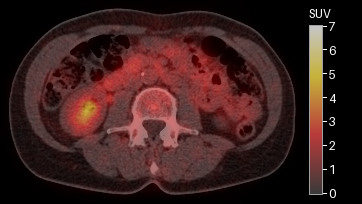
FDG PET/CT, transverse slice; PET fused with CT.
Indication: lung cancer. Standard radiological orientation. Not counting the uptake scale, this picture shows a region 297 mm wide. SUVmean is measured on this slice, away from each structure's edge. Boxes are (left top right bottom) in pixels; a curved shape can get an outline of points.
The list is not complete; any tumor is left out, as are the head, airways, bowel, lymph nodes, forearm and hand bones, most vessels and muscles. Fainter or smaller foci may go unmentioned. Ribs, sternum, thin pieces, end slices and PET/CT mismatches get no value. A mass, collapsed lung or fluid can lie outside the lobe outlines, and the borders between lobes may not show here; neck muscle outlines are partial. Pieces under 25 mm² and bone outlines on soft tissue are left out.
Abdomen.
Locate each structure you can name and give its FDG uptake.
[{"structure": "left kidney", "location": "(214 117 224 126)"}, {"structure": "right kidney", "location": "(60 84 106 134)", "uptake": "SUVmean 2.4"}, {"structure": "stomach", "location": "(145 38 183 56)"}, {"structure": "aorta", "location": "(142 67 158 83)"}, {"structure": "inferior vena cava", "location": "(124 75 141 88)"}, {"structure": "left deep back muscles", "location": "(160 137 218 179)", "uptake": "SUVmean 0.7"}, {"structure": "right deep back muscles", "location": "(88 135 149 177)", "uptake": "SUVmean 0.6"}, {"structure": "left psoas", "location": "(176 89 199 126)", "uptake": "SUVmean 0.7"}, {"structure": "right psoas", "location": "(107 91 129 123)", "uptake": "SUVmean 0.8"}, {"structure": "vertebrae (parts of two levels)", "location": "outline 151,87 164,89 172,95 176,123 195,129 196,134 187,131 177,134 173,146 164,134 160,136 167,125 163,119 142,120 146,136 140,134 133,145 130,145 130,135 126,130 108,133 111,127 131,123 137,95 and (137 137 143 143) and (162 137 169 145) and (151 163 156 171)", "uptake": "SUVmean 1.7"}]
Increased uptake in or close to the right kidney lies at (83 103 93 116); peak SUV 4.7 in this picture.